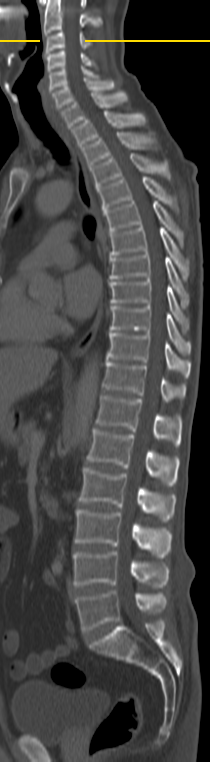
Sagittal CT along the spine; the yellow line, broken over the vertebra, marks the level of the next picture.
The slice is at C3.
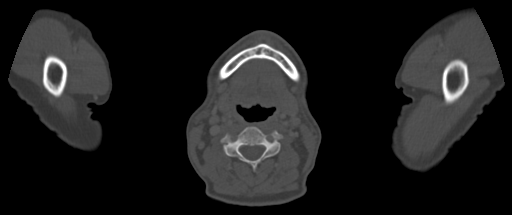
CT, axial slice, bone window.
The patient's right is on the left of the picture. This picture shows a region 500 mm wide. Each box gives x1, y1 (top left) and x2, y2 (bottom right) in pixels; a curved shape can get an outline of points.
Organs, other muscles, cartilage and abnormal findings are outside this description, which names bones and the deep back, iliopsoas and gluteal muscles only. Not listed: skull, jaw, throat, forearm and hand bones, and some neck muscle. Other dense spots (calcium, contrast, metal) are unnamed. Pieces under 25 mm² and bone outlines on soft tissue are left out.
[{"structure": "C3 vertebra", "location": "x1=221 y1=126 x2=282 y2=170"}, {"structure": "left humerus", "location": "x1=442 y1=58 x2=469 y2=104"}, {"structure": "right humerus", "location": "x1=43 y1=54 x2=67 y2=97"}]